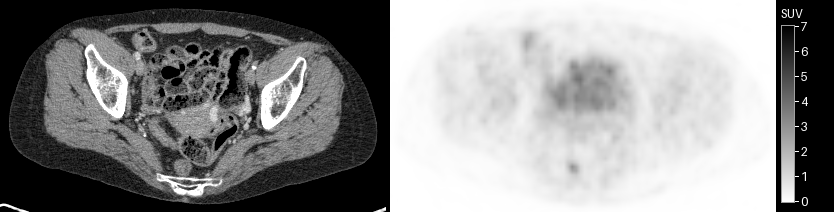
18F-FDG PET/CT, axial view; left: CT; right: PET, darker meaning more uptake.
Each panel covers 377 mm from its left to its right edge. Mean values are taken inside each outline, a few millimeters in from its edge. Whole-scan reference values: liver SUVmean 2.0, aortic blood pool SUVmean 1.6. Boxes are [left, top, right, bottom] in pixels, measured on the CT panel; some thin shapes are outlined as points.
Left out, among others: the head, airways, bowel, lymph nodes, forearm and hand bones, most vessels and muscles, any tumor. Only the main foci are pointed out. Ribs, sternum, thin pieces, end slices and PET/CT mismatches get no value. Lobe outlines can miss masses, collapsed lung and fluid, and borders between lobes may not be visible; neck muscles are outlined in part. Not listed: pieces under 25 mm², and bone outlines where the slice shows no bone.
Pelvis.
Structures:
- Left external iliac artery: [251, 62, 257, 70]
- Right external iliac artery: [133, 52, 140, 59]
- Left external iliac vein: [245, 69, 255, 84]
- Right external iliac vein: [135, 60, 146, 75]
- Left gluteus maximus: outline 330,125 331,139 317,152 276,162 238,184 230,181 233,171 259,149 271,143 301,139; mean SUV 0.5
- Right gluteus maximus: outline 48,105 68,119 109,132 134,148 152,169 155,181 147,181 123,162 104,153 54,136 47,125; mean SUV 0.5
- Left gluteus medius: outline 325,65 334,69 338,79 337,110 332,124 309,135 276,138 284,126 319,101; mean SUV 0.8
- Right gluteus medius: [48, 51, 84, 118]; mean SUV 0.8
- Left gluteus minimus: outline 318,62 323,63 324,67 314,99 295,118 284,122 304,93 308,71; mean SUV 0.8
- Right gluteus minimus: outline 71,45 80,52 81,76 100,107 87,104 68,78 65,52; mean SUV 0.6
- Left iliopsoas muscle: [256, 43, 309, 84]; mean SUV 0.7
- Right iliopsoas muscle: [81, 31, 132, 75]; mean SUV 0.7
- Left iliac bone: [261, 57, 306, 128]; mean SUV 1.1
- Right iliac bone: [85, 45, 126, 116]; mean SUV 1.1
- Sacrum: [156, 174, 221, 195]; mean SUV 0.8